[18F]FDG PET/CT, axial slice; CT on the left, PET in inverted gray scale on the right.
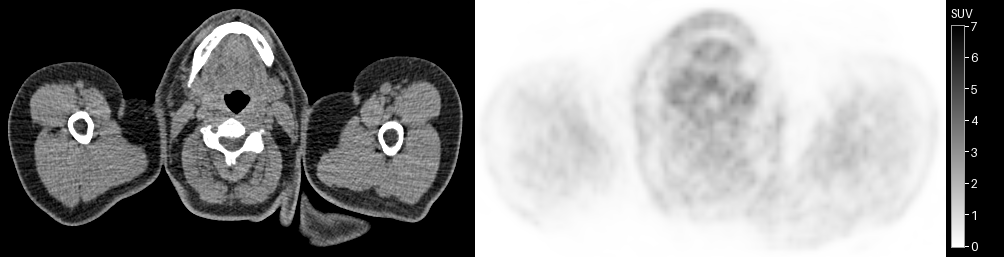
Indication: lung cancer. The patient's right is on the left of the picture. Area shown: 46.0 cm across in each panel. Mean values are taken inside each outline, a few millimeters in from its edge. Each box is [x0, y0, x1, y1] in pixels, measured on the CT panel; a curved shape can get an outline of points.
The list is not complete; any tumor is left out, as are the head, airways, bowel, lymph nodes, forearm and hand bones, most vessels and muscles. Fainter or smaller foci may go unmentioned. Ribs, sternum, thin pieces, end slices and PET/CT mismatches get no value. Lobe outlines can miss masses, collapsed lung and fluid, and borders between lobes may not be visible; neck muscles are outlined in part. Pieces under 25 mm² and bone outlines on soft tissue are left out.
Level of the middle cervical spine.
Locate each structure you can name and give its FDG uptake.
[{"structure": "left humerus", "location": "[379, 121, 402, 155]", "uptake": "SUVmean 1.2"}, {"structure": "right humerus", "location": "[68, 111, 93, 143]", "uptake": "SUVmean 1.1"}, {"structure": "cervical vertebrae (parts of two levels)", "location": "outline 228,119 240,122 244,132 236,137 219,135 216,140 225,150 232,153 244,144 257,141 263,144 263,148 260,151 245,149 236,156 235,163 228,164 223,152 205,143 201,131 202,127 210,125 210,132 215,135 219,125 and [245, 132, 260, 143]", "uptake": "SUVmean 2.0"}]
Focal uptake at the level of the middle of the neck, near the midline, in front of the spine, at [230, 77, 242, 88]: peak SUV 3.6 in this picture. There is a focus of increased uptake at the level of the middle of the neck, left of the midline, in front of the spine (peak SUV 3.3 in this picture), at [269, 92, 274, 102].